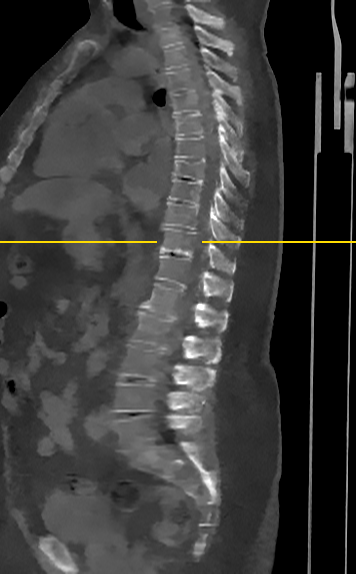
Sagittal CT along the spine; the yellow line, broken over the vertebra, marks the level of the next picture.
The slice is at T11.
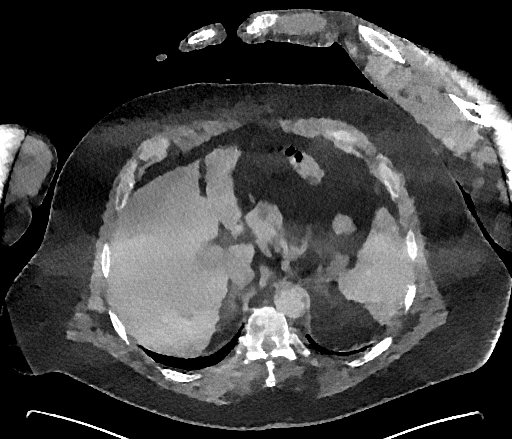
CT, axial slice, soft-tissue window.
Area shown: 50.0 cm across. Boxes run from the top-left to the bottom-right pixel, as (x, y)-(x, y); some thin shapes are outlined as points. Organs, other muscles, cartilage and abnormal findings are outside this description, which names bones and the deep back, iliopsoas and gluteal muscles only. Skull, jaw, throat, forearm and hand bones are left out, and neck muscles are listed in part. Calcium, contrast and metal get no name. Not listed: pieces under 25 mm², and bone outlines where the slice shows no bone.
Anatomy:
Part of T10: (267, 364)-(274, 385)
T11 vertebra: (241, 306)-(297, 365)
Left 8th rib: (406, 232)-(416, 259)
Left 9th rib: (405, 286)-(414, 309)
Left 10th rib: outline (386, 338) (390, 338) (390, 343) (379, 354) (360, 365) (349, 365) (352, 361) (362, 360) (377, 344)
Left 11th rib: (291, 335)-(309, 354)
Right 7th rib: (117, 193)-(125, 208)
Right 8th rib: (103, 244)-(108, 277)
Right 9th rib: (109, 312)-(128, 343)
Right 10th rib: (161, 369)-(200, 382)
Right 11th rib: (240, 338)-(244, 349)
Left deep back muscles: (277, 360)-(339, 386)
Right deep back muscles: (201, 363)-(265, 397)